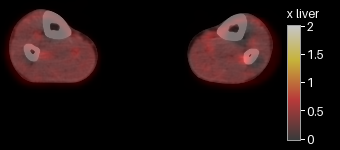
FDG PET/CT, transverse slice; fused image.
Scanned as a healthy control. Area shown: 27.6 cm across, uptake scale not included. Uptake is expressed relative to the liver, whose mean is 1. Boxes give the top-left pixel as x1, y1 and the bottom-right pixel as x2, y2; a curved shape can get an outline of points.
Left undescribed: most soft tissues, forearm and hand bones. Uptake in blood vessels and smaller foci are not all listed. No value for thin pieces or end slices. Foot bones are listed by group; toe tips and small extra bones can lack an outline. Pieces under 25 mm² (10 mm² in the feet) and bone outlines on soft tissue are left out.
Lower legs.
The left fibula is at x1=244 y1=48 x2=258 y2=64. Right fibula at x1=24 y1=44 x2=39 y2=61. The left tibia is at x1=217 y1=14 x2=246 y2=40, mean uptake 0.2 times the liver's. Right tibia, x1=42 y1=11 x2=70 y2=39, mean uptake 0.1 times the liver's.